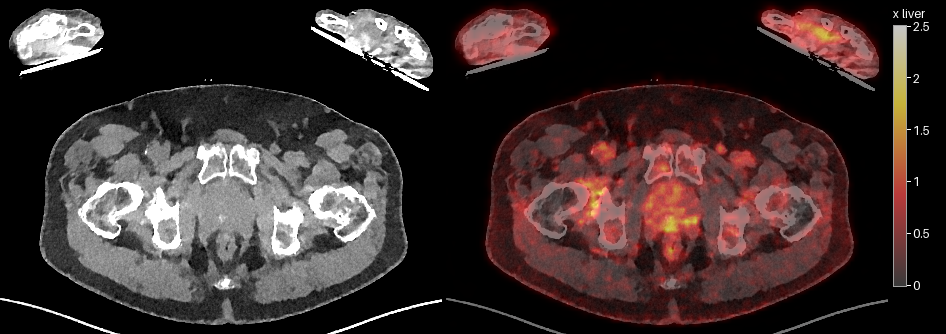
PET/CT with FDG, transverse slice; left: CT; right: fused PET/CT.
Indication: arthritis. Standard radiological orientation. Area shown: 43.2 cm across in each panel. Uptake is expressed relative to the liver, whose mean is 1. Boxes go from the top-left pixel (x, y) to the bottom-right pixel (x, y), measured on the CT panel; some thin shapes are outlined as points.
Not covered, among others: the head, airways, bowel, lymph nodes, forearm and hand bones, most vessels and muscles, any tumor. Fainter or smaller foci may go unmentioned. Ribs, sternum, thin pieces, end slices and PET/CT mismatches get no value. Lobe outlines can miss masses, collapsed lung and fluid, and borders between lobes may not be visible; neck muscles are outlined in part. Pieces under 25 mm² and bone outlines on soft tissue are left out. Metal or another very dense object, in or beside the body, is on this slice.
Pelvic level.
The left femoral vein is at (285, 154) to (295, 162). Right femoral vein: (158, 148) to (166, 156). Left gluteus maximus (255, 234) to (378, 301): mean uptake 0.2 times the liver's. Right gluteus maximus (73, 232) to (197, 301): mean uptake 0.3 times the liver's. Left iliopsoas (313, 160) to (336, 181): mean uptake 0.3 times the liver's. The right iliopsoas is at (113, 154) to (141, 174), mean uptake 0.3 times the liver's. Left ischium (271, 208) to (301, 256): mean uptake 0.6 times the liver's. The left pubic bone is at (229, 145) to (258, 186), mean uptake 0.5 times the liver's. The right ischium is at (151, 207) to (179, 250), mean uptake 0.5 times the liver's. Right pubic bone (199, 147) to (225, 184): mean uptake 0.8 times the liver's. Coccyx or lowest sacrum at (217, 279) to (233, 289). The left femur is at (311, 185) to (374, 239), mean uptake 0.3 times the liver's. Right femur, (77, 182) to (144, 236) and (151, 190) to (161, 204), mean uptake 0.2 times the liver's.